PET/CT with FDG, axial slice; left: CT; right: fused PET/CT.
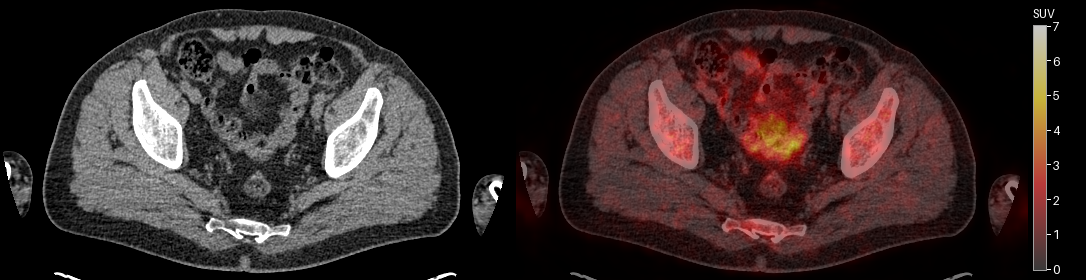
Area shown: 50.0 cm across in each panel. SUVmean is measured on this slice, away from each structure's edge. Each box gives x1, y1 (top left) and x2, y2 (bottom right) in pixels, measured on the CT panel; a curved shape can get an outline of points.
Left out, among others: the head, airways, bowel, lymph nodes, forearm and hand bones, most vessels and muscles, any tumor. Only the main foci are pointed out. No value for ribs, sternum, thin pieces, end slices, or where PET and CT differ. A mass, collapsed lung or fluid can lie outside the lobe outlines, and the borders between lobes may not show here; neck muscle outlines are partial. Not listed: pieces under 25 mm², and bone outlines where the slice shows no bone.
Pelvic level.
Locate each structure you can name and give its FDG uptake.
| Structure | Location | Uptake |
|---|---|---|
| left external iliac artery | x1=315 y1=92 x2=327 y2=101 | - |
| right external iliac artery | x1=180 y1=79 x2=190 y2=91 | - |
| left external iliac vein | x1=311 y1=101 x2=322 y2=118 | - |
| right external iliac vein | x1=188 y1=87 x2=200 y2=103 | - |
| left gluteus maximus | x1=291 y1=176 x2=434 y2=245 | mean SUV 0.7 |
| right gluteus maximus | x1=74 y1=149 x2=207 y2=241 | mean SUV 0.6 |
| left gluteus medius | x1=357 y1=89 x2=434 y2=183 | mean SUV 0.8 |
| right gluteus medius | x1=77 y1=73 x2=116 y2=161 | mean SUV 0.8 |
| left gluteus minimus | outline 391,87 397,89 399,124 396,137 368,168 360,169 383,131 385,96 | mean SUV 0.8 |
| right gluteus minimus | x1=109 y1=70 x2=146 y2=157 | mean SUV 0.8 |
| left iliopsoas muscle | x1=323 y1=69 x2=374 y2=128 | mean SUV 0.8 |
| right iliopsoas muscle | x1=143 y1=61 x2=185 y2=118 | mean SUV 0.9 |
| left iliac bone | x1=324 y1=87 x2=382 y2=177 | mean SUV 2.0 |
| right iliac bone | x1=132 y1=81 x2=182 y2=168 | mean SUV 1.8 |
| sacrum | x1=206 y1=218 x2=290 y2=241 | mean SUV 1.8 |
There is also increased uptake at x1=270 y1=140 x2=282 y2=155, x1=247 y1=134 x2=262 y2=144, x1=261 y1=123 x2=267 y2=129 and x1=259 y1=146 x2=265 y2=149 (highest among them: SUV up to 5.2 here).